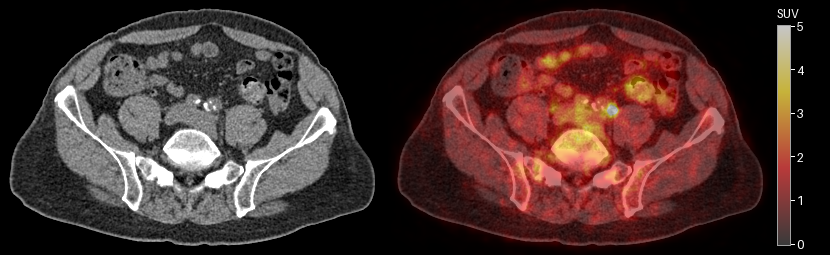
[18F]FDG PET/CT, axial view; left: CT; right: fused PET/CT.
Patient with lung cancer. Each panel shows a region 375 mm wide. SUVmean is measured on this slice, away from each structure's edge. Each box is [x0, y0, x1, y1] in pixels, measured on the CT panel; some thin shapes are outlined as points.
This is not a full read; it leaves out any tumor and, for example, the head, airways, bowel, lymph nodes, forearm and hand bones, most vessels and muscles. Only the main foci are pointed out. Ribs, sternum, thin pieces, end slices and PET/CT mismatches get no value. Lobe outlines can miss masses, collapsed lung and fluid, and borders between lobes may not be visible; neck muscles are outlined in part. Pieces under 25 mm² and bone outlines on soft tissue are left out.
The slice passes through the pelvis.
Structures:
Left common iliac artery: [204, 98, 222, 112]
Right common iliac artery: [186, 95, 199, 106]
Left iliac vein: [181, 108, 217, 140]; SUVmean about 2.7
Right common iliac vein: [164, 105, 183, 126]; SUVmean about 2.4
Left deep back muscles: [195, 192, 231, 223]; SUVmean about 1.1
Right deep back muscles: [144, 188, 183, 221]; SUVmean about 1.1
Left gluteus maximus: [260, 202, 286, 215]
Right gluteus maximus: [86, 187, 119, 206]
Left gluteus medius: [258, 133, 330, 198]; SUVmean about 1.0
Right gluteus medius: [55, 113, 122, 191]; SUVmean about 1.0
Left psoas: [224, 105, 263, 144]; SUVmean about 1.4
Left iliacus: outline 311,112 313,120 299,140 273,154 250,157 250,153 265,145 275,133 288,132; SUVmean about 0.9
Right psoas: [120, 96, 159, 137]; SUVmean about 1.5
Right iliacus: outline 81,101 86,102 93,118 111,119 117,131 133,147 124,149 117,146 93,129 81,111; SUVmean about 1.1
Left ilium: outline 321,107 328,108 336,119 334,131 331,134 321,132 314,140 292,149 264,169 254,187 254,208 238,217 234,193 247,162 273,158 296,144; SUVmean about 1.7
Right ilium: outline 67,85 74,88 80,114 92,131 117,150 133,153 134,169 142,185 136,211 123,200 126,184 117,159 96,138 81,129 55,101; SUVmean about 1.4
Sacrum: [135, 156, 171, 184] and [204, 162, 243, 184] and [190, 185, 202, 191]; SUVmean about 2.0
Vertebra: [164, 130, 219, 163]; SUVmean about 3.0
There is increased uptake at [219, 105, 229, 115] (peak over SUV 5, where the scale ends).